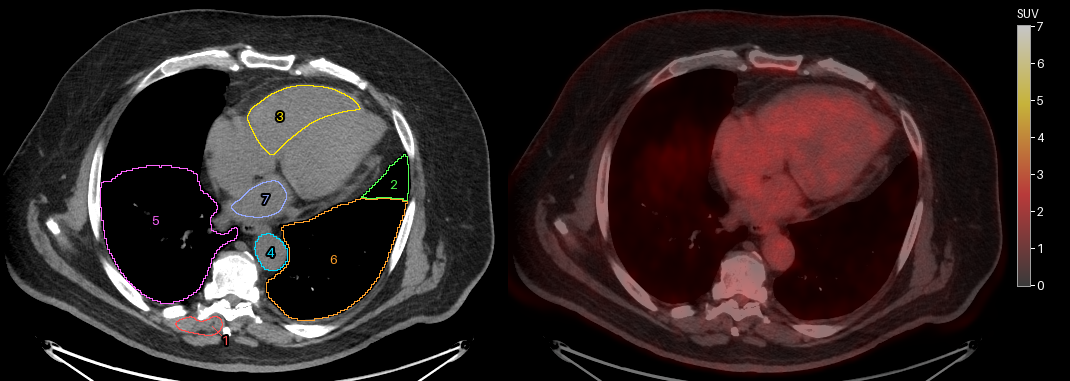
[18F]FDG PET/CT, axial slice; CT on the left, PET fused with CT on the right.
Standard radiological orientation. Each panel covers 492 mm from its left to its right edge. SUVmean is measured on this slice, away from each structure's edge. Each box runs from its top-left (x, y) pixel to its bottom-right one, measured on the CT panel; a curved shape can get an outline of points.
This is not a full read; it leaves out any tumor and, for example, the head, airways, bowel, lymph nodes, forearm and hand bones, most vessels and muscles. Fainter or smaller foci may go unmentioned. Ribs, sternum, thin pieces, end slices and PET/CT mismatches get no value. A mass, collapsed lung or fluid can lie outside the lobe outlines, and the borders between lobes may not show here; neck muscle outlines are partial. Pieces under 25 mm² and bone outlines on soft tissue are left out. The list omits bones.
The slice passes through the chest.
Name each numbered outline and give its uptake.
1: right paraspinal muscles, mean SUV 0.7
2: upper lobe of the left lung, mean SUV 0.5
3: right ventricle, mean SUV 1.6
4: aorta, mean SUV 1.7
5: lower lobe of the right lung, mean SUV 0.6
6: lower lobe of the left lung, mean SUV 0.5
7: left atrium, mean SUV 1.7
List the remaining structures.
Middle lobe of the right lung: (101, 70) to (228, 181); mean SUV 0.5
Heart muscle: outline (360, 109) (381, 120) (384, 130) (380, 139) (344, 187) (322, 199) (309, 201) (301, 198) (295, 190) (310, 187) (335, 171) (375, 132) (376, 125) (371, 121) (361, 121) (335, 129) (298, 154) (290, 162) (285, 176) (278, 169) (276, 153) (310, 124); mean SUV 1.3
Right atrium: (206, 115) to (269, 192); mean SUV 1.8
Left ventricle: (285, 122) to (375, 189); mean SUV 1.4
Left paraspinal muscles: (234, 319) to (283, 341); mean SUV 0.7